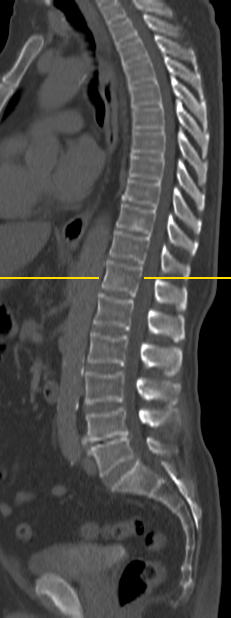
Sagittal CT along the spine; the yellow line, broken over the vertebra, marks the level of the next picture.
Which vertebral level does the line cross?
The line runs through the body of T12.
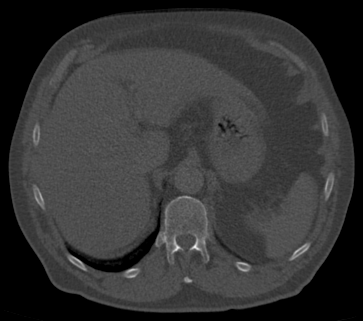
Axial CT, bone window.
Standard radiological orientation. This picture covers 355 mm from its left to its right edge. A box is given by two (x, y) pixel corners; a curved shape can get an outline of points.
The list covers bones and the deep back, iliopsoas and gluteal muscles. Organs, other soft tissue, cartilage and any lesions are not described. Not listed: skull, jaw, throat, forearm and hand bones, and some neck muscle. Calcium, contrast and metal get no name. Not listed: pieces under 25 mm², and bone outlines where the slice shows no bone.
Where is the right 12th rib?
At (156, 233)-(164, 246).
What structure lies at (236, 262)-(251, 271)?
Left 11th rib.
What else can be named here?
Right 8th rib: (33, 123)-(38, 144)
Right 9th rib: (33, 185)-(43, 208)
Left 9th rib: (326, 172)-(334, 199)
Part of T11: (184, 277)-(191, 282)
Right 10th rib: (67, 254)-(86, 270)
Left deep back muscles: (195, 259)-(271, 293)
Left 10th rib: (290, 242)-(309, 259)
Right deep back muscles: (109, 259)-(180, 298)
Right 11th rib: (123, 268)-(139, 278)
Left 8th rib: (321, 114)-(326, 134)
T12 vertebra: (164, 195)-(208, 262)